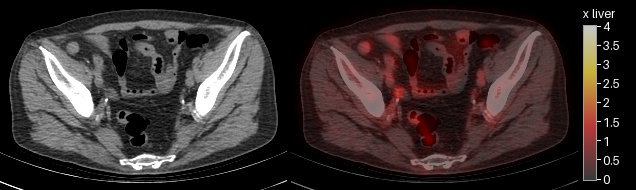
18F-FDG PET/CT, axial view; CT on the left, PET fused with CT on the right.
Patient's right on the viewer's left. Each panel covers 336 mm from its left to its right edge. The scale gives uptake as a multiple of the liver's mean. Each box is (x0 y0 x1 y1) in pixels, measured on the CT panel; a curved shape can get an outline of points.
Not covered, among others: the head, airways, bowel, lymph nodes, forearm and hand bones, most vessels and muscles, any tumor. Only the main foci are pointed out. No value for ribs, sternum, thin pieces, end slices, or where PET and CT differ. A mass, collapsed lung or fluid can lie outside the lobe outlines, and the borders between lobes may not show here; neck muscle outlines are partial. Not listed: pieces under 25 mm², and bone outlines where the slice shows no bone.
Pelvic level.
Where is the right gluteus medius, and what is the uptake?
Outline 26,59 31,63 38,82 66,114 75,120 75,124 55,113 28,106 23,94 21,76 22,63; mean uptake 0.4 times the liver's.
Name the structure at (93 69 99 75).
Right iliac artery.
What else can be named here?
Left iliac artery: (186 70 191 76)
Right iliac vein: (95 75 102 86)
Right gluteus minimus: outline 34,53 40,57 47,73 70,102 71,110 41,79 31,57
Left gluteus medius: outline 255,47 261,55 261,68 254,93 223,116 216,118 225,96 245,71 251,51; mean uptake 0.3 times the liver's
Sacrum: (120 154 174 169); mean uptake 0.2 times the liver's
Left ilium: outline 244,31 248,34 241,42 231,74 217,92 209,110 199,115 196,110 199,87 221,65 232,43; mean uptake 0.4 times the liver's
Right iliopsoas: outline 48,43 89,69 91,78 87,85 80,83 63,68 46,49 45,44; mean uptake 0.4 times the liver's
Right ilium: outline 40,47 49,52 89,92 92,104 89,115 78,112 55,84; mean uptake 0.5 times the liver's
Left gluteus maximus: outline 249,103 256,107 254,127 249,134 195,160 181,160 195,144; mean uptake 0.3 times the liver's
Right gluteus maximus: outline 31,113 41,113 69,132 100,145 111,155 115,164 105,165 85,155 55,148 37,140 31,129; mean uptake 0.3 times the liver's
Left iliac vein: (185 76 193 86)
Left iliopsoas: (192 33 237 80); mean uptake 0.3 times the liver's
Left gluteus minimus: outline 245,40 250,40 253,47 236,80 220,94 221,87 237,63 241,45